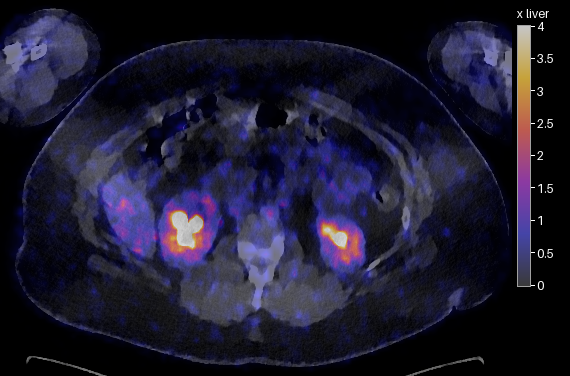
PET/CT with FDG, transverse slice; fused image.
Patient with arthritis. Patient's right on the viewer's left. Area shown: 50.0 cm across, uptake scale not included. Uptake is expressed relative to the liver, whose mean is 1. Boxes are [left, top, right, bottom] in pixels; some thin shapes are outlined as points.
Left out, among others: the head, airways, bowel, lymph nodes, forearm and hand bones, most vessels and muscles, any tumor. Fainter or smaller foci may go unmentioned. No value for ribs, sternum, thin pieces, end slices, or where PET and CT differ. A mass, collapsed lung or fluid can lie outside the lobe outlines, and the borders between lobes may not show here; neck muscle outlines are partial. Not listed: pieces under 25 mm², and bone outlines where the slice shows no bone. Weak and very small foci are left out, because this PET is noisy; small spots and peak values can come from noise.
Abdomen.
Left kidney, [316, 214, 364, 270], about 2.4 x liver. The right kidney is at [158, 188, 217, 265], about 3.0 x liver. Liver [103, 172, 154, 255]: here 0.9 times the whole liver's mean. Pancreas [212, 166, 249, 191]: about 0.5 x liver. The stomach with its contents is at [250, 103, 292, 133] and [232, 140, 244, 151], about 0.1 x liver. Aorta [259, 203, 278, 219]: about 1.2 x liver. IVC [229, 197, 251, 214]: about 0.7 x liver. The left paraspinal muscles are at [266, 280, 339, 322], about 0.2 x liver. The right paraspinal muscles are at [183, 278, 253, 320], about 0.2 x liver. Left psoas muscle [286, 236, 302, 271]: about 0.3 x liver. Right psoas muscle, [214, 236, 236, 269], about 0.2 x liver. Vertebra: [247, 246, 281, 265] and [249, 269, 272, 306]. Left ribs at [403, 209, 408, 229] and [366, 259, 379, 271].
On PET there is increased uptake at [321, 222, 358, 262], in or next to the left kidney (peak above the display maximum of 4 x liver). Increased uptake in or close to the right kidney lies at [164, 210, 203, 252]; peak above the display maximum of 4 x liver.